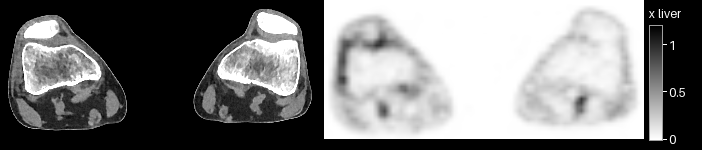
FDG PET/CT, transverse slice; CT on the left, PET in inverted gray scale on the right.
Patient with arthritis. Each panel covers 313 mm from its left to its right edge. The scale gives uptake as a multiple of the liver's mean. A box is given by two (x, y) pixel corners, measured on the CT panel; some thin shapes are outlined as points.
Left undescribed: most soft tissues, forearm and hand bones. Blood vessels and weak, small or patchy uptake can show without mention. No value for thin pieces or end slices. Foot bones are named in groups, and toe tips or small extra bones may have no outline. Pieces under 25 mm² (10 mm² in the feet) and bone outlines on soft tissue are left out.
At or near the knees.
On this slice:
- Left femur: (218, 37)-(300, 96); mean uptake 0.1 times the liver's
- Right femur: (21, 40)-(102, 95); mean uptake 0.1 times the liver's
- Left patella: (258, 11)-(297, 35); mean uptake 0.1 times the liver's
- Right patella: (23, 19)-(59, 38); mean uptake 0.2 times the liver's